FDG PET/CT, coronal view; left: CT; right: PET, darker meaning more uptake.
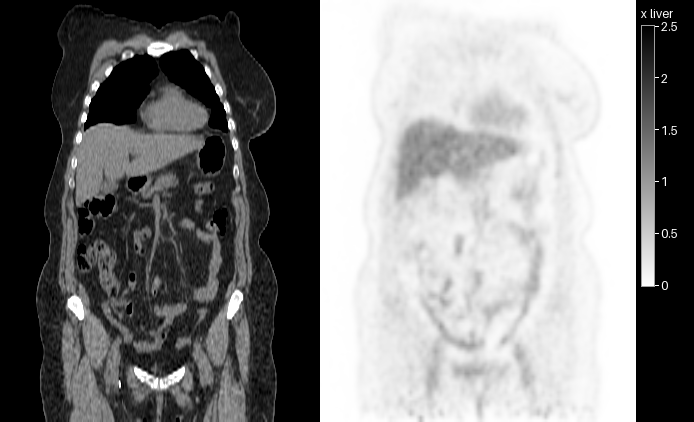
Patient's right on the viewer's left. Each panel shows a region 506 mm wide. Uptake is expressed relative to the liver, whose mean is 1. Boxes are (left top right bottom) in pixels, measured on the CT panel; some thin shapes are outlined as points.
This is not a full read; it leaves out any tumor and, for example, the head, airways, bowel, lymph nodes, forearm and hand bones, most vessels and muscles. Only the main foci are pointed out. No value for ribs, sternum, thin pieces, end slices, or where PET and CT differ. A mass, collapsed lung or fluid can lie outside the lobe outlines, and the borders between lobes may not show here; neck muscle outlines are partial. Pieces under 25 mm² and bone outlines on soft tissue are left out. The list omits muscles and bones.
The plane lies in the front part of the trunk.
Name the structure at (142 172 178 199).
Pancreas.
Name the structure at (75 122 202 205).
Liver, mean uptake on this slice 1.0 times the whole liver's mean.
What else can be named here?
Right external iliac or femoral vein: (111 350 119 377)
Left upper lobe: outline 179,50 188,50 194,56 195,62 204,69 212,87 215,88 219,102 225,109 227,130 223,130 222,127 213,127 210,124 212,106 206,105 202,99 182,87 181,83 172,80 160,65 159,59 164,53 178,53; mean uptake 0.1 times the liver's
Right middle lobe: (85 88 147 127); mean uptake 0.2 times the liver's
Left external iliac or femoral vein: (194 353 206 380)
Right upper lobe: (100 56 157 87); mean uptake 0.2 times the liver's
Left ventricle: (193 113 203 124)
Right ventricle: (147 88 192 130); mean uptake 0.6 times the liver's
Right external iliac or femoral artery: outline 117,338 120,338 118,346 110,356 110,377 106,377 107,359 109,353 111,352 112,344 117,340
Gallbladder: (101 181 117 193); mean uptake 0.5 times the liver's
Left external iliac or femoral artery: outline 194,341 198,344 199,349 205,353 212,372 212,377 208,377 201,356 196,352
Myocardium: (185 103 208 127)
Stomach: (196 138 226 174) and (141 181 149 190); mean uptake 0.2 times the liver's